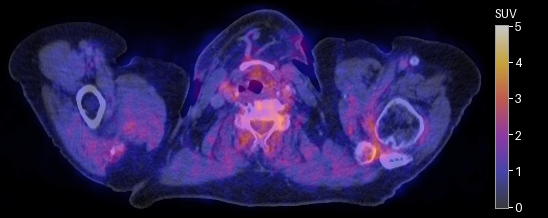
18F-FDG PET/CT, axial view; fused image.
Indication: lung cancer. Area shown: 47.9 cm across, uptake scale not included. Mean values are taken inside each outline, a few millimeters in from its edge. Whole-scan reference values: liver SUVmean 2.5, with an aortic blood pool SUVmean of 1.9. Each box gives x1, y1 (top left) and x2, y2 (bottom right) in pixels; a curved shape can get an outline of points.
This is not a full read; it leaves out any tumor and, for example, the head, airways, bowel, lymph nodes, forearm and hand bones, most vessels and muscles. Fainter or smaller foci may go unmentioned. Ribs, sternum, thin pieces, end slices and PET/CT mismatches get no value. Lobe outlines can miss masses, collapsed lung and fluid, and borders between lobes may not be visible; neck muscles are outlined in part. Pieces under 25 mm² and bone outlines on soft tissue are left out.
Middle of the neck.
Anatomy and uptake:
Left deep back muscles (part): x1=271 y1=138 x2=289 y2=157
Left clavicle: x1=354 y1=142 x2=375 y2=163; SUVmean about 2.3
Left humerus: x1=373 y1=97 x2=423 y2=150; SUVmean about 0.8
Right humerus: x1=77 y1=85 x2=104 y2=129; SUVmean about 0.7
Left scapula: x1=376 y1=142 x2=410 y2=168; SUVmean about 1.2
Right scapula: x1=111 y1=144 x2=123 y2=155
Cervical vertebrae (parts of two levels): x1=234 y1=100 x2=289 y2=149 and x1=256 y1=101 x2=262 y2=105; SUVmean about 2.3